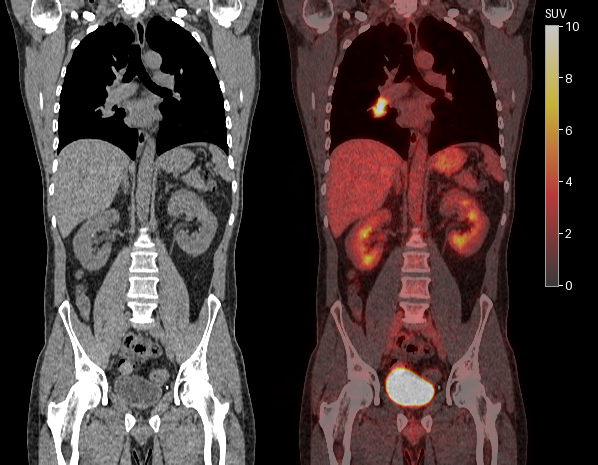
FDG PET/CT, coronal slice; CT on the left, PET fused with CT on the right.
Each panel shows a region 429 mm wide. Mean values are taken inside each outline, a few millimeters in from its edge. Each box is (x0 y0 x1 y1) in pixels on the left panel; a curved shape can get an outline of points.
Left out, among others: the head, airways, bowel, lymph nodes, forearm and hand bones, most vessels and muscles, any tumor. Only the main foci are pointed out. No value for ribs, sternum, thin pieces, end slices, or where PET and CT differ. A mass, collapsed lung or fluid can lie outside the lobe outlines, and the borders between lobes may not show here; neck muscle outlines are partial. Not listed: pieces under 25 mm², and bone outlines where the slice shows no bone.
The plane lies in the middle of the trunk.
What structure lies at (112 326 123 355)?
Right iliac vein.
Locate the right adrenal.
At (122 186 127 194) and (117 189 119 192).
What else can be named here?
Right clavicle: (83 11 93 20)
Upper lobe of the right lung: (59 24 131 106); mean SUV 0.5, well below the liver
Left gluteus minimus: (207 334 225 393); mean SUV 0.6
Right femur: (47 381 100 464); mean SUV 0.7
Right pubis: (125 412 135 430); mean SUV 1.2
Aorta: (136 139 154 222) and (144 52 161 68); mean SUV 2.4, below the liver
Left gluteus medius: (214 311 237 391); mean SUV 0.6
Right scapula: (45 26 56 33) and (40 94 41 106) and (71 13 76 18)
Left iliac vein: outline 164,332 164,336 166,337 173,351 172,359 168,359 167,354 165,353 165,337 158,336 160,334 161,336
Right gluteus medius: (38 317 62 402); mean SUV 0.6
Left scapula: (219 21 230 27)
Pancreas: (183 171 204 188); mean SUV 2.4, below the liver
Pulmonary artery: (108 82 135 104) and (154 73 172 87); mean SUV 1.9, below the liver
Stomach with its contents: (158 148 194 171); mean SUV 4.0, above the liver
Left adrenal: (165 182 170 192)
Vertebrae (parts of five levels): (118 0 144 12) and (148 0 156 3) and (134 236 152 246) and (129 251 156 271) and (128 277 157 297) and (128 302 155 321); mean SUV 1.9
Lower lobe of the right lung: (57 111 136 158); mean SUV 0.6, well below the liver
Left iliac bone and acetabulum: outline 210,294 215,296 219,306 211,324 205,349 205,372 207,378 206,381 192,380 186,385 181,385 178,388 178,404 176,404 174,386 179,367 197,348 206,329 209,318 208,298; mean SUV 1.0
Left kidney: (167 189 216 254); mean SUV 3.2, similar to the liver
Left clavicle: (176 9 185 16)
Middle lobe of the right lung: (57 99 103 132) and (112 112 116 117) and (104 118 110 119); mean SUV 0.4, well below the liver
Spleen: (209 146 227 177) and (200 142 205 145); mean SUV 2.1, below the liver
Right kidney: (73 208 117 269); mean SUV 3.6, above the liver
Right humerus: (31 0 61 29); mean SUV 0.6
Lower lobe of the left lung: (156 101 227 155); mean SUV 0.5, well below the liver
Right ribs: (87 26 97 33) and (71 41 78 48) and (61 67 65 76) and (56 86 60 95) and (54 103 58 111) and (53 120 56 130) and (53 139 58 149) and (53 161 56 171) and (49 184 53 194) and (52 216 55 226)
Left femur: (180 379 227 464); mean SUV 0.7
Upper lobe of the left lung: (147 17 224 119); mean SUV 0.4, well below the liver
Liver: (54 139 133 237); mean SUV 2.9
Right gluteus minimus: (54 332 72 393); mean SUV 0.7
Left pubis: (148 414 159 432); mean SUV 1.2
IVC: (121 169 127 186)
Bladder: (114 375 161 406); peak above the display maximum of SUV 10
Left ribs: (172 19 183 25) and (192 32 199 42) and (209 56 214 66) and (219 81 224 93) and (224 101 227 110) and (226 118 229 128) and (226 135 230 147) and (228 157 232 168) and (232 180 235 192) and (230 214 232 224)
Left humerus: (209 0 241 21); mean SUV 0.5
Right iliopsoas muscle: (71 251 127 366); mean SUV 0.7
Right iliac bone and acetabulum: outline 64,300 68,302 70,327 82,350 88,356 88,359 99,367 105,375 108,394 105,404 102,402 103,394 101,391 99,393 91,383 81,383 75,376 71,337 59,314 59,306; mean SUV 1.0
Left iliopsoas muscle: (157 247 208 361); mean SUV 0.7
Left atrium: (128 99 152 125); mean SUV 2.0, below the liver
On PET there is increased uptake at (113 367 161 406), in or next to the bladder (peak above the display maximum of SUV 10). Increased uptake in or close to the left kidney lies at (180 234 196 246), (190 201 196 205) and (195 210 204 220); brightest of these: SUV up to 6.6 here. Increased uptake in or close to the right kidney lies at (86 225 99 241), (88 246 93 250) and (90 251 103 265); brightest of these: SUV up to 7.1 here.
A focus of increased uptake lies in the right lung field, in or next to the middle lobe of the right lung, at (100 97 115 117); peak above the display maximum of SUV 10.